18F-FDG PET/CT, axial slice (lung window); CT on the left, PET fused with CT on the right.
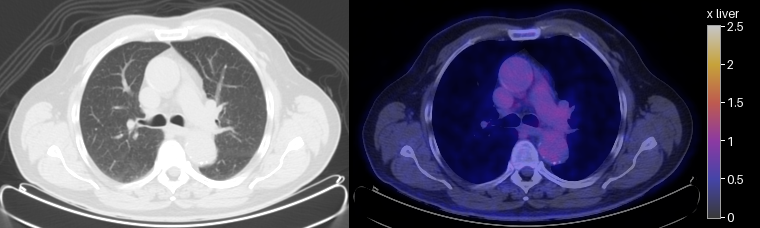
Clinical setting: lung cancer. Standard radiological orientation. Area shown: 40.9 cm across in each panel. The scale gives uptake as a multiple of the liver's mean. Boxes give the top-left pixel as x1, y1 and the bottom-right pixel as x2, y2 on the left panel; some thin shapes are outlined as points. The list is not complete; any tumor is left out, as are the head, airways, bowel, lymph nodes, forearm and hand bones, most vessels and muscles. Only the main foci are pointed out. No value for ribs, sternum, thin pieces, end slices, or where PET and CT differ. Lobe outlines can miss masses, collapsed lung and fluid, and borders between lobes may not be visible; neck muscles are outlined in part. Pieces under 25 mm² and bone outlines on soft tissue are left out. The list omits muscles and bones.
Thoracic level.
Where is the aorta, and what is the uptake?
At x1=146 y1=57 x2=179 y2=91 and x1=185 y1=130 x2=214 y2=164; mean uptake 0.7 times the liver's.
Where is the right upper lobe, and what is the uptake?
At x1=80 y1=42 x2=170 y2=180; mean uptake 0.2 times the liver's.
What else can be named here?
Right lower lobe: outline 159,130 162,131 163,138 147,173 130,182 118,182 128,167 153,145
Left lower lobe: x1=199 y1=152 x2=252 y2=179; mean uptake 0.3 times the liver's
Left upper lobe: x1=171 y1=37 x2=266 y2=155; mean uptake 0.2 times the liver's
Pulmonary artery: x1=179 y1=81 x2=213 y2=131; mean uptake 0.8 times the liver's